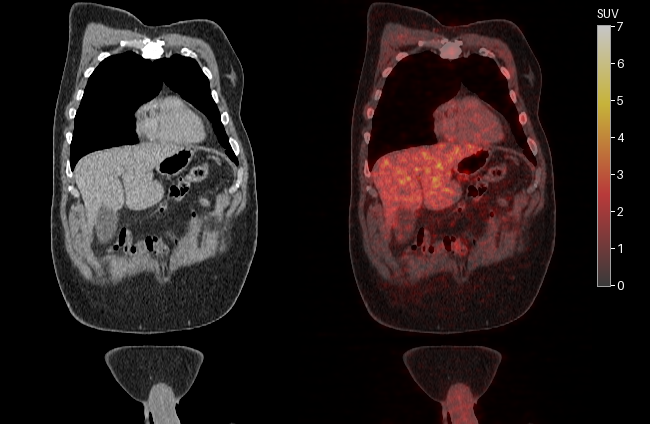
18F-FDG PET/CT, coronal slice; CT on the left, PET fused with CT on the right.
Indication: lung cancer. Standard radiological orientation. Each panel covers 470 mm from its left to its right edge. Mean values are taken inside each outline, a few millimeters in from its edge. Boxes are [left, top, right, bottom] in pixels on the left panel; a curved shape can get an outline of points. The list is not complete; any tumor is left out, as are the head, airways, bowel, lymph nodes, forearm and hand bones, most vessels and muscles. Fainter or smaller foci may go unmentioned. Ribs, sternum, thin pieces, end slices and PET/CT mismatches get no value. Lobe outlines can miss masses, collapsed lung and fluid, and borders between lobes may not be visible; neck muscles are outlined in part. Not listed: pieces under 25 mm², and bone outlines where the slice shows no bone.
The plane lies in the front part of the trunk.
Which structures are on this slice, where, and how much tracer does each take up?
[{"structure": "gallbladder", "location": "[96, 204, 118, 241]", "uptake": "mean SUV 1.2"}, {"structure": "liver", "location": "[73, 143, 181, 232]", "uptake": "mean SUV 2.3"}, {"structure": "lower lobe of the right lung", "location": "[70, 161, 75, 170]"}, {"structure": "middle lobe of the right lung", "location": "[70, 96, 152, 160]", "uptake": "mean SUV 0.2"}, {"structure": "upper lobe of the left lung", "location": "outline 173,54 192,58 205,75 210,95 219,113 219,121 222,124 237,164 228,157 225,153 225,148 218,142 214,124 206,114 189,100 182,97 170,85 167,85 161,78 153,62 159,58 169,58", "uptake": "mean SUV 0.3"}, {"structure": "upper lobe of the right lung", "location": "[77, 53, 160, 110]", "uptake": "mean SUV 0.3"}, {"structure": "stomach with its contents", "location": "[155, 148, 193, 177]", "uptake": "mean SUV 0.9"}, {"structure": "right atrium", "location": "[134, 107, 148, 132]"}, {"structure": "right ventricle", "location": "[146, 96, 203, 142]", "uptake": "mean SUV 1.3"}, {"structure": "portal or splenic vein", "location": "[117, 169, 123, 173]"}, {"structure": "sternum", "location": "[142, 39, 162, 57]"}, {"structure": "right ribs", "location": "[98, 53, 108, 61] and [84, 68, 92, 76] and [77, 90, 81, 98] and [70, 109, 75, 117] and [65, 133, 71, 143] and [65, 161, 70, 175] and [68, 186, 70, 190]"}, {"structure": "left ribs", "location": "[183, 49, 196, 57] and [203, 68, 211, 78] and [212, 90, 217, 102] and [221, 113, 227, 123] and [229, 137, 238, 153]"}]